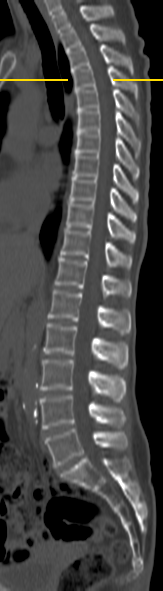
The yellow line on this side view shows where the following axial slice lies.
The line crosses the T4 vertebral body.
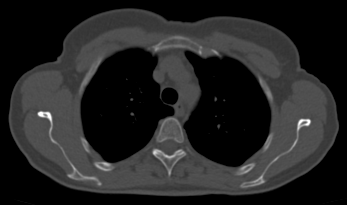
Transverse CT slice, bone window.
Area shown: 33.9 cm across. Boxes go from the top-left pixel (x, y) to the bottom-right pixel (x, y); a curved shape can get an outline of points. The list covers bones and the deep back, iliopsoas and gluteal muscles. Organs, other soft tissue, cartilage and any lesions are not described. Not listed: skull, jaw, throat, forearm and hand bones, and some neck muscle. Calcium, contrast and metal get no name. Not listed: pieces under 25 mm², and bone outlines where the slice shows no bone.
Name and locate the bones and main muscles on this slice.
T4 vertebra at (157, 118) to (182, 141) and (153, 150) to (185, 174). The left 2nd rib is at (259, 78) to (272, 101). Left 3rd rib: (263, 133) to (272, 151). The left 4th rib is at (236, 164) to (253, 174). Right 2nd rib at (79, 58) to (101, 92). Right 3rd rib at (82, 138) to (88, 152). Right 4th rib at (94, 162) to (113, 171). Sternum: (155, 35) to (201, 52). Left scapula: outline (302, 118) (309, 119) (310, 123) (299, 130) (297, 141) (292, 149) (267, 168) (261, 183) (242, 186) (244, 182) (256, 179) (271, 161) (290, 148) (296, 137) (297, 123). Right scapula at outline (39, 111) (48, 111) (51, 114) (51, 135) (71, 163) (83, 174) (95, 177) (99, 184) (69, 176) (72, 168) (61, 149) (51, 141) (49, 122) (38, 116). Left deep back muscles: (174, 159) to (201, 178). The right deep back muscles are at (134, 158) to (164, 178).